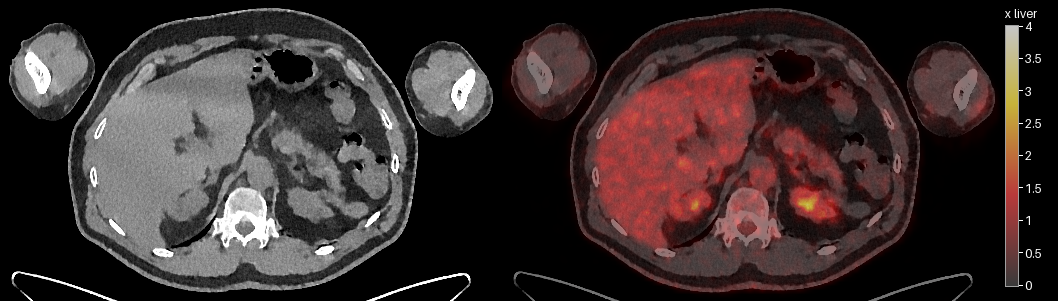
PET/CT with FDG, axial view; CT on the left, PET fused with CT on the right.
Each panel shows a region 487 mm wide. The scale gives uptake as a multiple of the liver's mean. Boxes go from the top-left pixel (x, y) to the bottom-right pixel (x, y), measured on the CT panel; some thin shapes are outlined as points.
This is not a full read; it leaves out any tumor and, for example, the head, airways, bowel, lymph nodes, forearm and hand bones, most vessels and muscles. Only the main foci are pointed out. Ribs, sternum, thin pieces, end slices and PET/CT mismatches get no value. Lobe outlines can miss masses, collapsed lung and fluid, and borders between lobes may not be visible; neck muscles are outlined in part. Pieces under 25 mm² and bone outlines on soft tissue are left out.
Abdominal level.
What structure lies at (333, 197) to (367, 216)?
Spleen.
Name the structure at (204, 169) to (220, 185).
Right adrenal gland.
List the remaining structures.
Pancreas: outline (284, 128) (295, 129) (307, 142) (326, 152) (340, 171) (341, 190) (334, 190) (315, 162) (297, 151) (287, 153) (274, 144) (274, 134); mean uptake 0.8 times the liver's
Left ribs: (381, 109) to (391, 128) and (392, 153) to (397, 171) and (366, 212) to (379, 226) and (267, 220) to (279, 236) and (315, 246) to (333, 254)
Liver: (96, 48) to (254, 242); here 1.0 times the whole liver's mean
Inferior vena cava: (208, 156) to (230, 170)
Right humerus: (24, 51) to (51, 93); mean uptake 0.2 times the liver's
Vertebra: (221, 188) to (269, 247); mean uptake 0.7 times the liver's
Right kidney: (165, 189) to (209, 221); mean uptake 1.4 times the liver's
Right lower lobe: (198, 229) to (206, 237)
Left kidney: (288, 188) to (335, 219); mean uptake 1.8 times the liver's
Stomach: (247, 46) to (318, 90); mean uptake 0.2 times the liver's
Aorta: (248, 160) to (273, 188); mean uptake 0.9 times the liver's
Right ribs: (95, 118) to (105, 137) and (90, 167) to (96, 185) and (109, 220) to (123, 234) and (214, 220) to (220, 232) and (153, 249) to (173, 256)
Left humerus: (451, 68) to (475, 108); mean uptake 0.2 times the liver's
Portal and splenic vein: (188, 139) to (207, 151) and (307, 165) to (321, 174)
Right deep back muscles: (169, 241) to (239, 273); mean uptake 0.2 times the liver's
Left deep back muscles: (249, 241) to (319, 273); mean uptake 0.2 times the liver's
Left adrenal gland: (287, 162) to (301, 179)
On PET there is increased uptake at (296, 198) to (313, 210), in or next to the left kidney (peak uptake 3.0 times the liver's mean). On PET there is increased uptake at (190, 201) to (195, 208), in or next to the right kidney (peak uptake 2.4 times the liver's mean).